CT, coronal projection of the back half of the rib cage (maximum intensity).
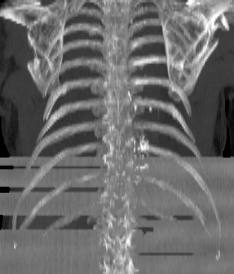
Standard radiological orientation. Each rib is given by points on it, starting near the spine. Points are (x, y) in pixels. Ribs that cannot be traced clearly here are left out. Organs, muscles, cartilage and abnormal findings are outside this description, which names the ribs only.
Right 2nd rib: (69, 5)
Right 3rd rib: (87, 11) (68, 18)
Left 3rd rib: (146, 10)
Right 4th rib: (87, 27) (66, 30)
Left 4th rib: (145, 22)
Right 5th rib: (87, 43) (66, 48)
Left 5th rib: (145, 39)
Right 6th rib: (86, 63) (65, 66) (44, 95)
Left 6th rib: (145, 61) (165, 60)
Right 7th rib: (86, 83) (66, 87) (46, 112)
Left 7th rib: (145, 81) (166, 83) (187, 106)
Right 8th rib: (87, 105) (67, 109) (47, 126)
Left 8th rib: (145, 102) (167, 108) (189, 133)
Right 9th rib: (89, 126) (68, 131) (48, 140)
Left 9th rib: (147, 126) (168, 130) (189, 145)
Right 10th rib: (90, 147) (69, 153) (49, 165)
Left 10th rib: (148, 148) (169, 156) (190, 170)
Right 11th rib: (90, 176) (69, 183) (48, 197)
Left 11th rib: (149, 179) (169, 187) (189, 203)
Right 12th rib: (89, 206) (66, 219) (44, 233)
Left 12th rib: (147, 206) (166, 219) (186, 229)